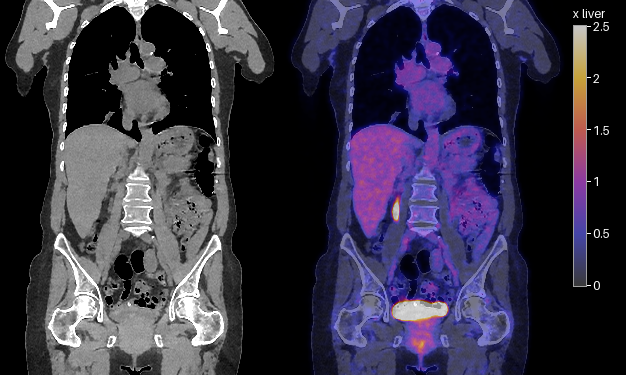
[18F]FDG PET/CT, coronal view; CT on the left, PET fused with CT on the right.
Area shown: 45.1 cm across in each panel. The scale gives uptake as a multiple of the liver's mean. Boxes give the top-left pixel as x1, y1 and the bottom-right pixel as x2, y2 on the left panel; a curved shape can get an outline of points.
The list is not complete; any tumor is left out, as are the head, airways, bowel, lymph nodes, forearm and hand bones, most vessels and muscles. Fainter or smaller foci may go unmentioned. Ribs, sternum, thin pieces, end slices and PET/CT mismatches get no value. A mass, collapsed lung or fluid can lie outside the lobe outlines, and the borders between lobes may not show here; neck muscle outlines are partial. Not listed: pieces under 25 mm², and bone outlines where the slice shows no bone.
The plane lies in the middle of the trunk.
| Structure | Location | Uptake |
|---|---|---|
| left adrenal | x1=156 y1=159 x2=160 y2=164 | - |
| bladder | x1=143 y1=311 x2=158 y2=318 and x1=111 y1=315 x2=114 y2=318 | - |
| liver | x1=64 y1=124 x2=135 y2=236 | mean uptake on this slice 1.0 times the whole liver's mean |
| lower lobe of the left lung | x1=152 y1=75 x2=215 y2=138 | about 0.1 x liver |
| lower lobe of the right lung | x1=65 y1=99 x2=122 y2=134 and x1=131 y1=120 x2=140 y2=139 | about 0.1 x liver |
| middle lobe of the right lung | x1=68 y1=79 x2=119 y2=106 | about 0.1 x liver |
| upper lobe of the left lung | x1=141 y1=5 x2=209 y2=93 | about 0.1 x liver |
| upper lobe of the right lung | x1=68 y1=6 x2=133 y2=85 | about 0.1 x liver |
| pancreas | x1=164 y1=156 x2=189 y2=170 | about 0.7 x liver |
| spleen | x1=208 y1=152 x2=212 y2=160 | - |
| stomach with its contents | x1=155 y1=125 x2=193 y2=154 | about 0.6 x liver |
| heart muscle | x1=154 y1=97 x2=168 y2=118 | - |
| left atrium | x1=125 y1=81 x2=158 y2=110 | about 0.8 x liver |
| right atrium | x1=123 y1=107 x2=131 y2=118 | - |
| aorta | x1=139 y1=129 x2=152 y2=168 and x1=141 y1=42 x2=154 y2=53 | about 0.8 x liver |
| left iliac artery | outline 151,236 153,236 157,244 161,259 163,263 166,265 167,270 165,270 160,263 159,257 156,253 155,242 151,238 | - |
| right iliac artery | outline 118,236 120,239 119,249 117,250 117,253 112,257 106,271 104,270 104,266 106,265 106,262 112,253 | - |
| left iliac vein | x1=141 y1=232 x2=152 y2=244 and x1=165 y1=269 x2=171 y2=284 | - |
| right iliac vein | x1=118 y1=230 x2=127 y2=239 and x1=102 y1=271 x2=106 y2=281 | - |
| IVC | x1=117 y1=142 x2=127 y2=166 and x1=121 y1=117 x2=131 y2=130 | - |
| pulmonary artery | x1=115 y1=65 x2=138 y2=80 and x1=147 y1=59 x2=163 y2=69 | about 0.8 x liver |
| left gluteus maximus | x1=203 y1=352 x2=214 y2=373 | about 0.2 x liver |
| right gluteus maximus | x1=53 y1=352 x2=60 y2=364 | - |
| left gluteus medius | x1=206 y1=251 x2=220 y2=306 | about 0.2 x liver |
| right gluteus medius | x1=49 y1=251 x2=65 y2=309 | about 0.2 x liver |
| left gluteus minimus | x1=198 y1=262 x2=211 y2=309 | about 0.2 x liver |
| right gluteus minimus | outline 63,257 66,257 72,266 75,285 70,298 63,305 57,306 64,298 68,286 68,274 | about 0.3 x liver |
| left iliopsoas muscle | outline 154,189 158,192 164,218 174,236 180,263 183,264 189,257 193,257 201,251 196,263 178,280 174,279 172,272 159,258 154,231 154,201 151,196 | about 0.2 x liver |
| right iliopsoas muscle | outline 118,186 122,189 122,196 119,200 120,213 119,221 117,222 117,235 111,253 95,280 79,263 73,255 73,251 90,260 95,258 98,235 106,223 | about 0.2 x liver outside the focus |
| left iliac bone and acetabulum | outline 215,234 219,239 219,249 211,254 203,264 197,281 199,295 195,299 181,299 174,307 174,318 170,319 169,304 176,285 201,258 211,237 | about 0.4 x liver |
| left ischiopubic ramus | x1=153 y1=334 x2=161 y2=346 | - |
| right iliac bone and acetabulum | outline 59,232 64,236 73,258 97,286 102,300 102,320 97,318 97,312 90,299 76,298 74,295 76,281 73,267 66,256 54,248 54,240 | about 0.3 x liver |
| right ischiopubic ramus | x1=107 y1=335 x2=116 y2=345 | - |
| left femur | x1=176 y1=296 x2=223 y2=345 | about 0.3 x liver |
| right femur | x1=49 y1=296 x2=95 y2=346 | about 0.3 x liver |
| left scapula | outline 220,0 227,0 219,11 219,23 225,27 225,33 220,33 215,15 209,10 202,8 207,7 208,9 213,9 | about 0.2 x liver |
| right scapula | outline 45,0 53,0 60,6 70,4 59,11 56,17 56,24 48,28 45,22 52,18 52,7 | about 0.3 x liver |
| vertebrae (parts of six levels) | x1=126 y1=0 x2=144 y2=6 and x1=129 y1=7 x2=142 y2=16 and x1=129 y1=170 x2=147 y2=179 and x1=124 y1=184 x2=149 y2=200 and x1=122 y1=205 x2=151 y2=221 and x1=126 y1=226 x2=149 y2=231 | about 0.6 x liver |
| right ribs | x1=101 y1=0 x2=121 y2=11 and x1=81 y1=21 x2=88 y2=28 and x1=70 y1=42 x2=75 y2=48 and x1=66 y1=57 x2=70 y2=63 and x1=64 y1=74 x2=67 y2=80 and x1=64 y1=86 x2=67 y2=95 and x1=62 y1=104 x2=66 y2=113 and x1=63 y1=122 x2=65 y2=130 and x1=60 y1=141 x2=62 y2=149 and x1=60 y1=161 x2=62 y2=170 | - |
| left ribs | x1=159 y1=0 x2=164 y2=1 and x1=184 y1=12 x2=191 y2=19 and x1=198 y1=29 x2=203 y2=34 and x1=205 y1=44 x2=209 y2=50 and x1=209 y1=61 x2=213 y2=68 and x1=211 y1=77 x2=213 y2=86 and x1=211 y1=96 x2=213 y2=105 and x1=214 y1=119 x2=215 y2=126 and x1=216 y1=137 x2=219 y2=144 and x1=217 y1=157 x2=219 y2=166 | - |
On PET there is increased uptake at x1=106 y1=300 x2=161 y2=320, in or next to the bladder (peak above the display maximum of 2.5 x liver). The bladder's area of uptake on PET is larger than its outline on the CT.
A focus of increased uptake lies over the right psoas muscle, at x1=106 y1=201 x2=112 y2=219; peak above the display maximum of 2.5 x liver.